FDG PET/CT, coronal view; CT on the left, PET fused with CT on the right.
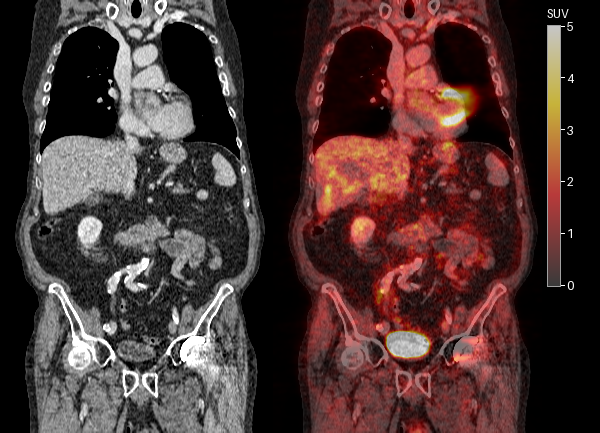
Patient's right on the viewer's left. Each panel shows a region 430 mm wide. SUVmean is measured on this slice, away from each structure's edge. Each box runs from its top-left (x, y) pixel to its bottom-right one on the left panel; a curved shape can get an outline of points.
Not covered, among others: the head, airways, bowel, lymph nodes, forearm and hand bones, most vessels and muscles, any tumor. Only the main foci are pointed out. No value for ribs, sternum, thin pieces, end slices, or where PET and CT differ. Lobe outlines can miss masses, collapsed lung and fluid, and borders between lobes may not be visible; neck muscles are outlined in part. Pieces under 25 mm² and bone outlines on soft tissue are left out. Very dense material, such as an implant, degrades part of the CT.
The plane lies in the middle of the trunk.
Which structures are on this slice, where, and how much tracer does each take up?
Urinary bladder (117, 341) to (155, 361): peak above SUV 5, the top of the scale. The gallbladder is at (84, 197) to (95, 203). Right kidney, (78, 217) to (101, 252), SUVmean 2.0. Liver, (42, 137) to (142, 213), SUVmean 2.0. The left lower lobe is at (185, 96) to (238, 156), SUVmean 0.2. Right lower lobe (40, 88) to (114, 153): SUVmean 0.3. The right middle lobe is at (79, 90) to (116, 123), SUVmean 0.4. Left upper lobe, (162, 22) to (222, 98), SUVmean 0.2. Right upper lobe, (52, 28) to (117, 91), SUVmean 0.3. Pancreas (170, 184) to (189, 194): SUVmean 0.8. The spleen is at (211, 154) to (234, 185), SUVmean 0.9. The stomach is at (160, 142) to (186, 164), SUVmean 1.8. Left thyroid lobe (132, 15) to (150, 27): SUVmean 1.2. Right thyroid lobe: (119, 13) to (131, 25). Myocardium outline (174, 97) (183, 97) (191, 105) (194, 112) (194, 128) (183, 138) (165, 140) (160, 138) (158, 131) (165, 135) (171, 135) (181, 131) (186, 125) (185, 112) (179, 106) (169, 104): SUVmean 2.0. The left atrium is at (148, 105) to (166, 130), SUVmean 1.3. Right atrium, (118, 105) to (145, 134), SUVmean 1.0. Left ventricle (158, 105) to (185, 134): SUVmean 3.5. Aorta (132, 45) to (157, 66) and (137, 259) to (147, 267) and (146, 96) to (155, 102): SUVmean 1.7. The left common iliac artery is at (125, 272) to (144, 290), SUVmean 1.3. Left iliac artery at (173, 309) to (178, 323). The right iliac artery is at outline (124, 266) (135, 266) (139, 271) (135, 271) (130, 275) (122, 273) (114, 291) (108, 291) (107, 281) (109, 277), SUVmean 1.8. Right external iliac artery: (103, 324) to (109, 331). Left iliac vein at (168, 321) to (175, 335). Right iliac vein at (108, 322) to (114, 335). Inferior vena cava at (122, 178) to (133, 196) and (126, 135) to (137, 145). Portal and splenic vein: (91, 184) to (103, 188) and (164, 182) to (172, 186). Pulmonary artery (131, 66) to (163, 87): SUVmean 1.8. Left gluteus medius at (231, 319) to (236, 331). Right gluteus medius, (37, 311) to (51, 348), SUVmean 1.2. The left gluteus minimus is at (215, 300) to (232, 342), SUVmean 1.1. Right gluteus minimus (52, 298) to (64, 348): SUVmean 0.9. Left iliopsoas, outline (213, 292) (215, 292) (214, 299) (199, 317) (192, 331) (180, 333) (179, 324) (183, 307) (189, 306) (192, 309) (197, 309) (206, 303) and (205, 366) to (212, 387), SUVmean 1.0. Right iliopsoas (71, 302) to (100, 336) and (66, 373) to (79, 393): SUVmean 0.9. Left hip bone, outline (223, 283) (228, 283) (232, 287) (232, 291) (223, 298) (211, 317) (208, 324) (208, 340) (205, 341) (205, 344) (203, 342) (200, 346) (195, 347) (194, 359) (180, 361) (175, 365) (172, 361) (164, 359) (165, 352) (176, 337) (189, 334) (195, 329) (202, 315) (214, 301), SUVmean 0.8. The left pubic bone is at (142, 371) to (157, 396), SUVmean 0.9. Right ilium, acetabulum and superior pubic ramus, outline (52, 283) (61, 285) (65, 297) (69, 300) (81, 322) (83, 333) (87, 336) (104, 339) (114, 352) (116, 361) (99, 366) (95, 361) (92, 363) (90, 359) (89, 361) (87, 354) (81, 348) (74, 346) (70, 321) (66, 316) (64, 307) (58, 296) (48, 290), SUVmean 0.7. Right pubic bone (121, 367) to (137, 396): SUVmean 1.1. Left clavicle (155, 0) to (166, 14): SUVmean 0.5. Right clavicle, (107, 4) to (117, 18), SUVmean 0.8. The left femur is at (189, 349) to (199, 357). The right femur is at (68, 347) to (90, 370), SUVmean 0.5. Right ribs: (68, 28) to (76, 33) and (54, 45) to (60, 53) and (47, 66) to (53, 72) and (44, 82) to (50, 91) and (42, 97) to (49, 106) and (40, 120) to (45, 132) and (37, 154) to (39, 162) and (35, 176) to (39, 186). The left ribs are at (170, 19) to (178, 23) and (195, 24) to (203, 29) and (209, 36) to (216, 42) and (215, 56) to (222, 66) and (219, 73) to (226, 83) and (223, 84) to (228, 95) and (228, 107) to (234, 117) and (235, 139) to (241, 149) and (242, 167) to (244, 171).
Increased uptake in or close to the urinary bladder lies at (113, 332) to (155, 357); peak above SUV 5, the top of the scale.